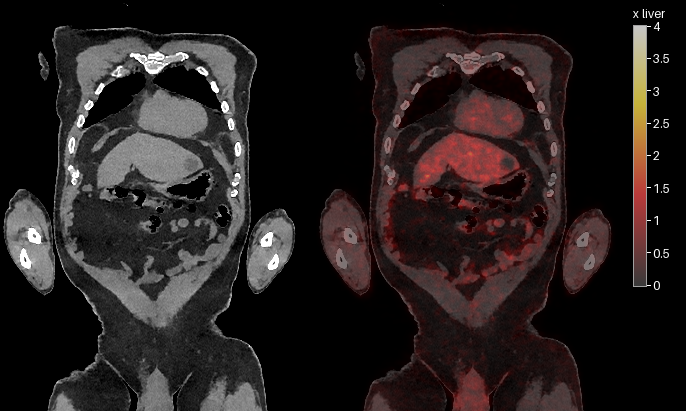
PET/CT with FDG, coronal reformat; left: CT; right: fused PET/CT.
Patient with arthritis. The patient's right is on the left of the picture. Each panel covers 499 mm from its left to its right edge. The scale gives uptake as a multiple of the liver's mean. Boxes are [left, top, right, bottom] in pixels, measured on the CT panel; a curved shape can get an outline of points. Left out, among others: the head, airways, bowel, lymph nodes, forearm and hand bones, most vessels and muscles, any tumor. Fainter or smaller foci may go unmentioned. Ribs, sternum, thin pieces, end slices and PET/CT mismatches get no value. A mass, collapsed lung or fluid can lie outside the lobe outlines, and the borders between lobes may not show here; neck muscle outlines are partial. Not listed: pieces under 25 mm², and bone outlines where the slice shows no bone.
The plane lies in the front part of the trunk.
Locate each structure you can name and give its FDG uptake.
Liver [97, 132, 201, 186]: here 0.9 times the whole liver's mean. Right middle lobe, [84, 91, 135, 125], mean uptake 0.1 times the liver's. Left upper lobe, [154, 65, 220, 108], mean uptake 0.1 times the liver's. The right upper lobe is at [102, 72, 143, 93], mean uptake 0.1 times the liver's. Stomach [151, 170, 212, 200]: mean uptake 0.2 times the liver's. The myocardium is at [176, 99, 207, 133], mean uptake 0.3 times the liver's. The left ventricle is at [183, 105, 203, 126], mean uptake 0.7 times the liver's. Right ventricle, [139, 90, 192, 136], mean uptake 0.6 times the liver's. The sternum is at [144, 52, 163, 73]. Right ribs at [112, 66, 121, 75] and [94, 82, 103, 93] and [84, 100, 92, 109] and [77, 115, 83, 126] and [68, 137, 74, 153]. Left ribs: [178, 52, 187, 59] and [197, 66, 207, 75] and [211, 81, 217, 91] and [221, 100, 228, 110] and [228, 119, 234, 130] and [235, 142, 240, 155] and [235, 174, 239, 179].